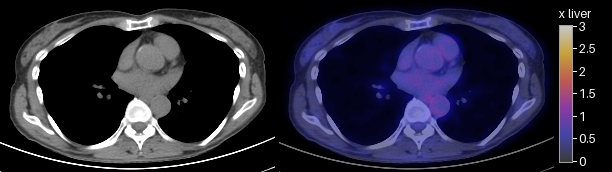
FDG PET/CT, transverse slice; CT on the left, PET fused with CT on the right.
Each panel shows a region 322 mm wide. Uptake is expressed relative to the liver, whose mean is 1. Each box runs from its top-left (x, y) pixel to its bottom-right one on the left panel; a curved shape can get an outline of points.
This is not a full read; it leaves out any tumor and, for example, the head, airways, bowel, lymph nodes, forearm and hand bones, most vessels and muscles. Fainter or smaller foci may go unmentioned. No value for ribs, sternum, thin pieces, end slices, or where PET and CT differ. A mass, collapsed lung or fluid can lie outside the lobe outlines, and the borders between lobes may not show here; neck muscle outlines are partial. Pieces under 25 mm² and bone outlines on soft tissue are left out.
The slice passes through the chest.
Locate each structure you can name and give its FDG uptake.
The left lower lobe is at (158, 84) to (234, 141), mean uptake 0.2 times the liver's. The right lower lobe is at (39, 70) to (131, 144), mean uptake 0.2 times the liver's. Right middle lobe (40, 34) to (121, 81): mean uptake 0.2 times the liver's. Left upper lobe, (154, 24) to (239, 89), mean uptake 0.1 times the liver's. Right upper lobe: (72, 27) to (139, 46). Left atrium (123, 70) to (163, 94): mean uptake 0.7 times the liver's. The right atrium is at (120, 46) to (132, 62). Aorta, (136, 45) to (163, 69) and (151, 96) to (171, 117), mean uptake 0.7 times the liver's. Junction of the right ventricular outflow tract and the main pulmonary artery at (155, 36) to (179, 60). Left deep back muscles (144, 138) to (173, 154): mean uptake 0.3 times the liver's. Right deep back muscles, (111, 139) to (136, 154), mean uptake 0.3 times the liver's. The left scapula is at (234, 99) to (255, 118). Right scapula: (23, 113) to (53, 133). The sternum is at (127, 18) to (151, 29). Vertebrae (parts of two levels) at (126, 100) to (152, 121) and (125, 126) to (134, 133) and (143, 126) to (153, 132) and (127, 131) to (153, 148). Right ribs: (56, 36) to (72, 45) and (36, 51) to (45, 60) and (33, 68) to (38, 79) and (37, 87) to (42, 103) and (48, 115) to (67, 141) and outline (123, 120) (125, 126) (113, 142) (97, 148) (90, 147) (110, 138) (117, 131). The left ribs are at (211, 34) to (226, 41) and (235, 49) to (243, 58) and (239, 64) to (244, 77) and (233, 86) to (238, 103) and (199, 119) to (225, 145) and (153, 121) to (168, 138).